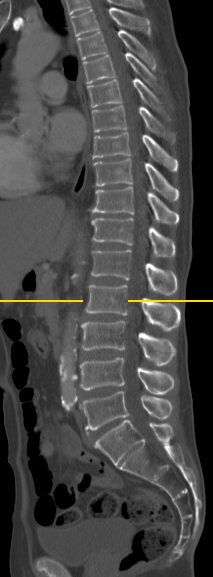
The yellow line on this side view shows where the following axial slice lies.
The line crosses the L2 vertebral body.
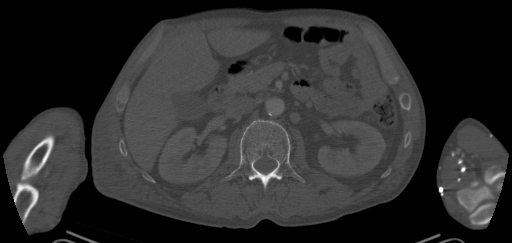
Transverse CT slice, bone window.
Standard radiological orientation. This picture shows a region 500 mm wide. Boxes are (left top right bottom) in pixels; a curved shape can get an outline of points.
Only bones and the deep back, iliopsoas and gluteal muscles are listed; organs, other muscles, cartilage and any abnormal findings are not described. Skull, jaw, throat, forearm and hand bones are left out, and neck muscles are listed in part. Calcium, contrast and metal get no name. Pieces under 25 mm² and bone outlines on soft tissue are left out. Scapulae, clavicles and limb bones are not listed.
L2: (223 120 303 186). Left rib 10: (400 94 410 110). The left rib 11 is at (405 132 410 146). Left rib 12: (381 169 390 177). Right rib 10: (117 97 125 103). The right rib 11 is at (118 140 126 154). The right rib 12 is at (143 174 154 182). Left paraspinal muscles: (272 181 344 214). Right paraspinal muscles at (186 183 260 216). Left psoas muscle at (294 131 305 165). The right psoas muscle is at (228 138 233 163).